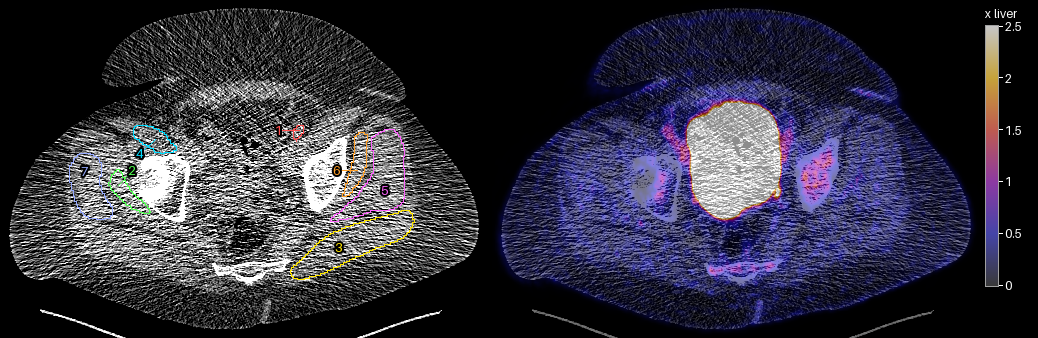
18F-FDG PET/CT, axial slice; CT on the left, PET fused with CT on the right.
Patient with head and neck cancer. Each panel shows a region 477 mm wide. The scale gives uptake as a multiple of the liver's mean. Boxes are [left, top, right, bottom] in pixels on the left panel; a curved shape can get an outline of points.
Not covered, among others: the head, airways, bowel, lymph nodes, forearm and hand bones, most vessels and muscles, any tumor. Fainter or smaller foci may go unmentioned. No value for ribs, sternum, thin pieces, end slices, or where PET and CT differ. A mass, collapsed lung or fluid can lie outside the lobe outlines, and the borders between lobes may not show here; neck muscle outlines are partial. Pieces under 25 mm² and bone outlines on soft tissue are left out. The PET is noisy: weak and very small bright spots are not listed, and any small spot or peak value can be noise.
Pelvic level.
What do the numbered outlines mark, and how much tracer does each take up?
1: left external iliac or femoral artery
2: right gluteus minimus, mean uptake 0.3 times the liver's
3: left gluteus maximus, mean uptake 0.3 times the liver's
4: right iliopsoas, mean uptake 0.2 times the liver's
5: left gluteus medius, mean uptake 0.3 times the liver's
6: left gluteus minimus, mean uptake 0.3 times the liver's
7: right gluteus medius, mean uptake 0.4 times the liver's
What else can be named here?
Urinary bladder: [215, 176, 225, 182]
Right external iliac or femoral artery: [171, 126, 186, 141]
Left external iliac or femoral vein: [279, 139, 295, 173]; above 2.5 times the liver's mean, the top of the scale
Right external iliac or femoral vein: [183, 139, 203, 172]
Right gluteus maximus: [77, 220, 210, 289]; mean uptake 0.3 times the liver's
Left iliopsoas: [302, 109, 353, 152]; mean uptake 0.2 times the liver's
Left ilium and acetabulum: [302, 137, 346, 210]; mean uptake 0.9 times the liver's
Right ilium and acetabulum: [138, 153, 190, 222]; mean uptake 0.4 times the liver's
Sacrum: [213, 259, 289, 282]; mean uptake 0.7 times the liver's
On PET there is increased uptake at [195, 102, 288, 218], in or next to the urinary bladder (peak above 2.5 times the liver's mean, the top of the scale). The bladder's uptake reaches beyond its CT outline.